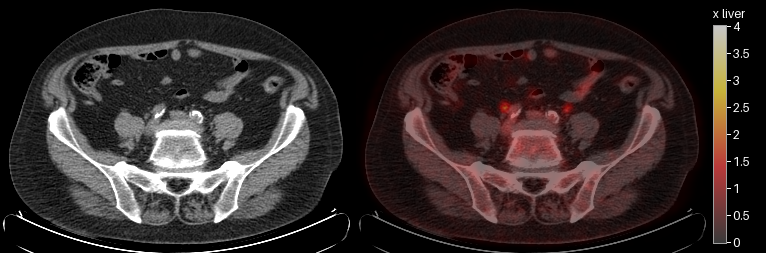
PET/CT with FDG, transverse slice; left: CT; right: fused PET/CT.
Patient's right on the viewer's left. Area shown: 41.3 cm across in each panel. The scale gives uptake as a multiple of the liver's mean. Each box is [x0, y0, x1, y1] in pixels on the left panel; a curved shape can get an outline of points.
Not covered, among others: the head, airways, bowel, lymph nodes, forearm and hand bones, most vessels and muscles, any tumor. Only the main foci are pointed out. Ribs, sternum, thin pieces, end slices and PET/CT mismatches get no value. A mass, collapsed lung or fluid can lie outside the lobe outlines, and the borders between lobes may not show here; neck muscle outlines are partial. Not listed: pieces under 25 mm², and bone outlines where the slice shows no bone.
Pelvic level.
On this slice:
- Left iliac artery: [189, 110, 204, 122]
- Right iliac artery: [152, 104, 165, 117]
- Left iliac vein: [170, 111, 192, 124]
- Right iliac vein: [146, 119, 157, 134]
- Left paraspinal muscles: [183, 198, 210, 221]; about 0.4 x liver
- Right paraspinal muscles: [143, 196, 172, 223]; about 0.4 x liver
- Left gluteus maximus: [239, 191, 278, 217]; about 0.3 x liver
- Right gluteus maximus: [69, 187, 115, 219]; about 0.3 x liver
- Left gluteus medius: outline 302,130 307,132 308,143 301,162 289,174 261,192 243,197 242,188 248,178 287,148; about 0.3 x liver
- Right gluteus medius: outline 49,135 107,181 113,194 111,199 103,198 57,167 48,151 46,140; about 0.3 x liver
- Left psoas muscle: [213, 113, 241, 143]; about 0.3 x liver
- Left iliacus muscle: outline 281,116 282,125 273,146 257,158 240,162 236,158 238,155 255,149 268,140
- Right psoas muscle: [116, 114, 143, 142]; about 0.3 x liver
- Right iliacus muscle: outline 81,140 95,151 114,155 115,160 104,162 92,156 85,149
- Left iliac bone: outline 289,106 298,108 303,115 297,133 285,146 244,177 236,197 237,207 215,222 215,205 228,183 234,163 249,165 270,151 279,138; about 0.5 x liver
- Right iliac bone: outline 60,108 63,108 73,137 83,151 101,164 113,166 119,163 118,169 137,205 139,222 130,219 117,207 114,190 104,173 51,131 49,117; about 0.5 x liver
- Sacrum: [119, 162, 233, 199]; about 0.6 x liver
- Vertebra: [150, 131, 204, 167]; about 0.7 x liver